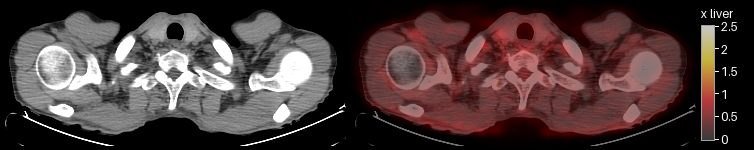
PET/CT with FDG, axial view; CT on the left, PET fused with CT on the right.
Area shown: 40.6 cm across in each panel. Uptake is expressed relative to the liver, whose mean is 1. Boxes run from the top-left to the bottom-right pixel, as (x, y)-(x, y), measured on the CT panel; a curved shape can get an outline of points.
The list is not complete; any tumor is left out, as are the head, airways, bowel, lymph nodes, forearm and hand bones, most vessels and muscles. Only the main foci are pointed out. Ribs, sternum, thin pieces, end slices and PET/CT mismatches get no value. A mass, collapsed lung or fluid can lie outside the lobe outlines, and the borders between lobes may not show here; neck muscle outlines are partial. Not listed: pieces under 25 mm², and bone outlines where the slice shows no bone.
Level of the thoracic inlet.
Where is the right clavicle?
At (116, 37)-(133, 62).
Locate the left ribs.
At (214, 58)-(231, 73) and (195, 68)-(232, 89).
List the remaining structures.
Right humerus: (36, 45)-(75, 90); mean uptake 0.1 times the liver's
Right deep back muscles: (147, 85)-(167, 105); mean uptake 0.4 times the liver's
Right scapula: (65, 58)-(101, 89) and (49, 103)-(72, 115); mean uptake 0.4 times the liver's
Right ribs: (120, 59)-(136, 74) and (133, 74)-(146, 86)
Left clavicle: (214, 40)-(233, 63)
Left scapula: (249, 72)-(295, 91) and (274, 104)-(290, 121); mean uptake 0.3 times the liver's
Left thyroid lobe: (183, 25)-(197, 43)
Vertebrae (parts of two levels): (159, 51)-(187, 69) and (180, 69)-(203, 87) and (142, 71)-(165, 89) and outline (160, 76) (172, 81) (178, 78) (187, 79) (181, 86) (172, 109) (169, 108) (170, 94) (166, 86) (157, 79); mean uptake 0.5 times the liver's
Left humerus: (278, 50)-(312, 87); mean uptake 0.2 times the liver's
Left deep back muscles: (179, 87)-(200, 108); mean uptake 0.3 times the liver's
Right thyroid lobe: (150, 24)-(166, 41)